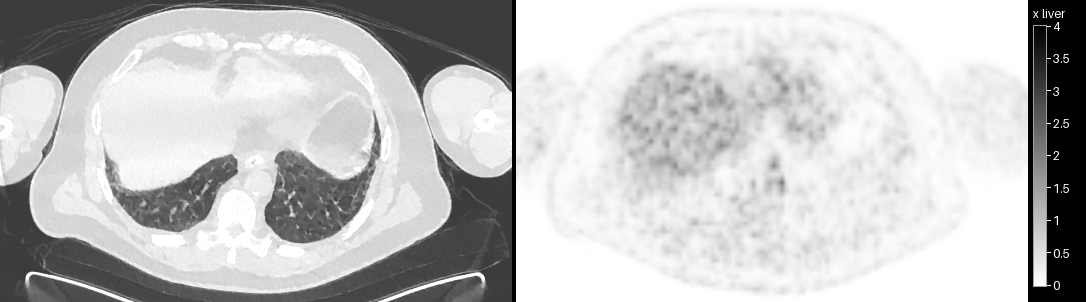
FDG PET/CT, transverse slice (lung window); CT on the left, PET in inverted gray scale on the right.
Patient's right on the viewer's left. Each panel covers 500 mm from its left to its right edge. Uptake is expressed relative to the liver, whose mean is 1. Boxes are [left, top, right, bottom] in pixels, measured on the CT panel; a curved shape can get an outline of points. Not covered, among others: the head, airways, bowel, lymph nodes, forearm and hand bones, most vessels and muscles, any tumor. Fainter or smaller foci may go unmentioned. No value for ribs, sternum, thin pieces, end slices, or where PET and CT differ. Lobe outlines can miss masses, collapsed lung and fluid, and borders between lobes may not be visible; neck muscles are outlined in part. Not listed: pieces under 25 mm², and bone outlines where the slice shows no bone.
Level of the lung bases and upper abdomen.
The liver is at [103, 56, 284, 188] and [295, 87, 301, 92], here 1.0 times the whole liver's mean. Lower lobe of the left lung, [265, 149, 378, 242], about 0.2 x liver. Lower lobe of the right lung, [104, 154, 237, 231], about 0.3 x liver. The upper lobe of the left lung is at [371, 122, 381, 155]. Aorta [245, 171, 272, 195]: about 1.0 x liver. IVC, [202, 133, 235, 158], about 0.8 x liver. Left paraspinal muscles, [237, 249, 290, 274], about 0.4 x liver. The right paraspinal muscles are at [171, 246, 227, 267], about 0.4 x liver. Left humerus, [474, 108, 496, 130], about 0.2 x liver. The right humerus is at [0, 117, 13, 138]. Vertebrae (parts of two levels) [198, 189, 266, 256] and [227, 249, 234, 262]: about 0.6 x liver. Right ribs: outline 138,49 140,56 137,62 117,80 114,80 115,72 121,63 131,52 and [92, 103, 99, 133] and [97, 169, 112, 203] and [196, 232, 203, 239] and [150, 235, 187, 245]. Left ribs at outline 341,54 348,55 364,67 373,90 369,91 365,84 348,70 348,65 and [381, 126, 390, 160] and [346, 200, 373, 236] and [265, 239, 271, 247] and [273, 245, 305, 256].